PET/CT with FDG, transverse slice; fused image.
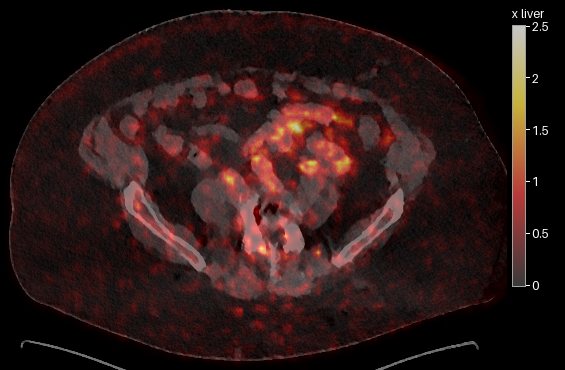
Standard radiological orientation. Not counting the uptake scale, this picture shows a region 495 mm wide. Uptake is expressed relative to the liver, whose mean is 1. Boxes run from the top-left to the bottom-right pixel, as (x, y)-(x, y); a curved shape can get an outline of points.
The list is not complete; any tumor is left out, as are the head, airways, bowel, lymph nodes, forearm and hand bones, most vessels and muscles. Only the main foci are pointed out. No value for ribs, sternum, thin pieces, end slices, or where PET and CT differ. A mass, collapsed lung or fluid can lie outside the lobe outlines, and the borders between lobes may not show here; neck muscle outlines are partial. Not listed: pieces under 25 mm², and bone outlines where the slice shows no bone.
Level of the iliac crests.
| Structure | Location | Uptake |
|---|---|---|
| left common iliac artery | (253, 156)-(274, 176) | mean uptake 1.0 times the liver's |
| right common iliac artery | (224, 169)-(240, 182) | - |
| left common iliac vein | (258, 173)-(280, 185) | - |
| right common iliac vein | (233, 180)-(245, 193) | - |
| left deep back muscles | (281, 251)-(329, 293) | mean uptake 0.2 times the liver's |
| right deep back muscles | (209, 248)-(266, 295) | mean uptake 0.3 times the liver's |
| right gluteus medius | outline (130, 220) (140, 223) (153, 236) (171, 246) (185, 262) (172, 264) (139, 244) (130, 233) | mean uptake 0.2 times the liver's |
| left psoas | (298, 176)-(335, 219) | mean uptake 0.2 times the liver's |
| right psoas | (193, 177)-(235, 224) | mean uptake 0.2 times the liver's |
| right iliacus | (167, 223)-(194, 242) | - |
| left ilium | outline (396, 185) (404, 192) (401, 215) (336, 269) (331, 261) (379, 217) (383, 204) | mean uptake 0.3 times the liver's |
| right ilium | outline (131, 178) (140, 181) (144, 197) (160, 223) (201, 254) (206, 262) (203, 272) (196, 270) (175, 247) (127, 209) (124, 188) | mean uptake 0.5 times the liver's |
| vertebrae (parts of two levels) | outline (259, 202) (260, 213) (278, 208) (301, 228) (302, 247) (299, 250) (293, 237) (285, 237) (282, 227) (256, 227) (268, 241) (279, 241) (273, 278) (270, 277) (267, 244) (261, 238) (253, 237) (247, 249) (242, 246) (242, 225) (237, 218) (237, 207) (244, 208) (243, 223) (246, 224) (259, 220) and (248, 238)-(263, 252) and (288, 238)-(298, 250) | mean uptake 0.5 times the liver's |